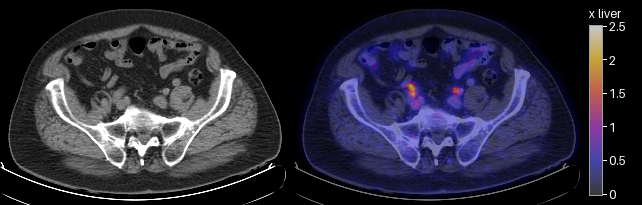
FDG PET/CT, axial view; CT on the left, PET fused with CT on the right.
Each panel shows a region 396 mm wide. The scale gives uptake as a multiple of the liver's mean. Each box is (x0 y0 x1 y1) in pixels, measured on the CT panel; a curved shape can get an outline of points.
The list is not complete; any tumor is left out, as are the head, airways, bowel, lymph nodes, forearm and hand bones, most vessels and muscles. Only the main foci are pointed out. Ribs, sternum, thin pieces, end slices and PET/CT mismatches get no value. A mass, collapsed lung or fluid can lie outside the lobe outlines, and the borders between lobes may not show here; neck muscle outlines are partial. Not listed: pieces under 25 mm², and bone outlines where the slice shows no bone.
Pelvis.
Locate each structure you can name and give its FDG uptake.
Left iliac artery: (173 79 179 85). Right iliac artery at (112 88 123 101). Left iliac vein at (154 96 167 108). Right iliac vein: (115 99 125 109). Left paraspinal muscles (147 152 163 171): about 0.3 x liver. Right paraspinal muscles, (126 152 138 171), about 0.3 x liver. Left gluteus maximus, (178 142 243 173), about 0.2 x liver. Right gluteus maximus (62 157 109 175): about 0.2 x liver. Left gluteus medius, (190 90 255 152), about 0.2 x liver. Right gluteus medius (35 108 99 156): about 0.3 x liver. Left iliopsoas muscle (170 75 220 118): about 0.2 x liver. The right iliopsoas muscle is at (65 89 109 123), about 0.3 x liver. Left iliac bone, outline 222,69 234,73 226,107 198,130 178,162 172,165 167,164 163,158 163,152 182,130 184,119 190,121 200,119 217,101, about 0.4 x liver. Right iliac bone, outline 59,78 62,79 63,94 71,113 84,124 91,126 101,124 103,133 122,149 125,158 120,167 110,162 100,147 83,130 66,121 57,112 51,92 46,87 51,81, about 0.5 x liver. Sacrum, (101 109 184 146) and (128 137 158 155), about 0.5 x liver.
There is also increased uptake at (115 84 119 88) (peak above the display maximum of 2.5 x liver), outside the named organs.